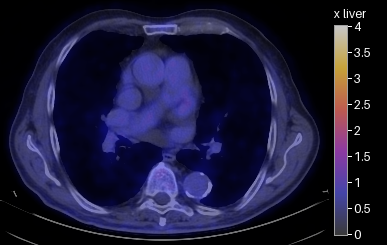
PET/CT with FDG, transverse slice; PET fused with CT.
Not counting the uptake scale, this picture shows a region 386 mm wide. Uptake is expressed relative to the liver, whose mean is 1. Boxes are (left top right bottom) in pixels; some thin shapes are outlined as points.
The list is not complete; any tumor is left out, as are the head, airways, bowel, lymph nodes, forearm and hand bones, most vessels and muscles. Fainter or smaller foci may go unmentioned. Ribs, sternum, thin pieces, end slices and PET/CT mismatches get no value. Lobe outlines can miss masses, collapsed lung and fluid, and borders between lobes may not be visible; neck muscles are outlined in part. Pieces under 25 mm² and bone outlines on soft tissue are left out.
Thoracic level.
Outlined structures:
Left lower lobe: (177 124 268 206); mean uptake 0.3 times the liver's
Right lower lobe: (59 134 161 205); mean uptake 0.3 times the liver's
Right middle lobe: (54 55 117 142); mean uptake 0.3 times the liver's
Left upper lobe: (162 34 269 141); mean uptake 0.2 times the liver's
Right upper lobe: (67 31 141 68); mean uptake 0.1 times the liver's
Aorta: (133 53 163 91) and (183 171 211 197); mean uptake 0.8 times the liver's
Pulmonary artery: outline 175,56 184,58 188,63 190,81 187,88 162,108 148,128 134,135 116,134 135,116 159,101 163,93 166,62 and (212 143 220 152); mean uptake 0.8 times the liver's
Left deep back muscles: (167 212 203 224)
Right deep back muscles: (121 210 157 223); mean uptake 0.4 times the liver's
Left scapula: (266 134 301 183)
Right scapula: (27 137 59 184)
Sternum: (143 24 178 34)
Vertebrae (parts of two levels): outline 159,165 172,172 177,191 173,199 180,205 189,207 192,210 190,215 175,209 163,213 151,208 136,209 149,200 161,206 171,201 166,192 159,191 153,195 147,193 150,173 and (159 217 165 225); mean uptake 0.8 times the liver's
Right ribs: (57 40 75 64) and (48 87 53 113) and (50 129 59 160) and outline 73,191 88,202 108,212 100,213 83,207 72,194
Left ribs: (267 73 276 104) and (267 124 275 156) and outline 260,173 264,173 264,175 259,187 252,197 241,208 237,209 244,195 and (195 206 218 214)